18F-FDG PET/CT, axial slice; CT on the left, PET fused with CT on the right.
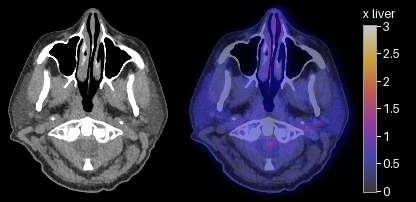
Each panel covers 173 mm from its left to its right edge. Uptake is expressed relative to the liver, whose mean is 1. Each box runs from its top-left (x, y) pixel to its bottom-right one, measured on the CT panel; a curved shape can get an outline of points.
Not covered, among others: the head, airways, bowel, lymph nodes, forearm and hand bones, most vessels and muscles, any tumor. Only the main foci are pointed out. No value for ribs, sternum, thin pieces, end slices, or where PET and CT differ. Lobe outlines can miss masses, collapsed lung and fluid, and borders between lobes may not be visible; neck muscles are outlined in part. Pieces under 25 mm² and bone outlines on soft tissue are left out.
Level of the upper cervical spine.
Cervical vertebrae (parts of two levels) (49, 118) to (122, 142) and (82, 124) to (91, 135) and (85, 160) to (91, 169): mean uptake 0.6 times the liver's.